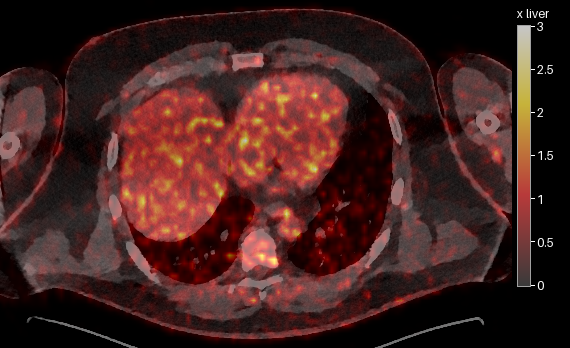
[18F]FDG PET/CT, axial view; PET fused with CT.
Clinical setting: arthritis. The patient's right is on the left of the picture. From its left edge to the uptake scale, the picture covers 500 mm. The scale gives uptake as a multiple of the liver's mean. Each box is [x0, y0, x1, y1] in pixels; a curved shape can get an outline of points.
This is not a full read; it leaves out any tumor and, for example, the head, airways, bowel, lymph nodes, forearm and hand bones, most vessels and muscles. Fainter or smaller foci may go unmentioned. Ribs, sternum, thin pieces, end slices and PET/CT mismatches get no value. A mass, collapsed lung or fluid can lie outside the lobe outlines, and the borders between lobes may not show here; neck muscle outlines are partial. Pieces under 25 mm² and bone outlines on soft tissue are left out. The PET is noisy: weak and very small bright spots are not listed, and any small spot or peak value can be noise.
Level of the lung bases and upper abdomen.
| Structure | Location | Uptake |
|---|---|---|
| liver | [121, 86, 226, 241] | here 1.0 times the whole liver's mean |
| left lower lobe | [288, 159, 392, 275] | mean uptake 0.4 times the liver's |
| right lower lobe | [132, 198, 254, 284] | mean uptake 0.5 times the liver's |
| left upper lobe | [330, 95, 392, 174] | mean uptake 0.2 times the liver's |
| myocardium | outline 321,80 333,83 345,94 347,122 333,166 319,181 303,186 298,180 317,166 328,146 340,110 340,99 325,90 317,93 308,102 296,141 282,167 275,150 298,97 | mean uptake 1.0 times the liver's |
| left atrium | [264, 173, 294, 195] | - |
| right atrium | [221, 127, 271, 182] | mean uptake 1.1 times the liver's |
| left ventricle | [283, 91, 339, 179] | mean uptake 1.0 times the liver's |
| right ventricle | [235, 73, 320, 150] | mean uptake 1.1 times the liver's |
| aorta | [278, 216, 300, 238] | mean uptake 1.1 times the liver's |
| inferior vena cava | [256, 173, 266, 181] | - |
| left deep back muscles | [268, 284, 320, 306] | mean uptake 0.6 times the liver's |
| right deep back muscles | [201, 288, 257, 310] | mean uptake 0.4 times the liver's |
| left humerus | [476, 110, 499, 134] | mean uptake 0.4 times the liver's |
| right humerus | [0, 132, 19, 158] | mean uptake 0.4 times the liver's |
| sternum | [230, 52, 264, 70] | - |
| vertebrae (parts of two levels) | [241, 228, 277, 270] and [241, 276, 281, 289] and [259, 293, 266, 300] | mean uptake 1.0 times the liver's |
| right ribs | [149, 73, 163, 86] and [107, 137, 117, 170] and [109, 197, 120, 219] and outline 127,245 133,245 139,251 146,264 150,265 151,275 156,277 160,286 138,267 131,253 127,250 | - |
| left ribs | [389, 113, 400, 144] and [391, 180, 402, 204] and [365, 231, 388, 267] | - |